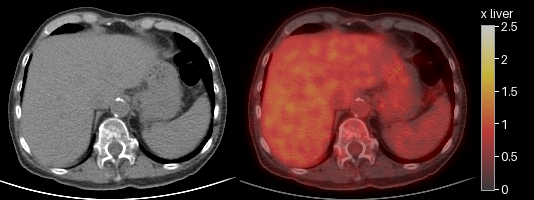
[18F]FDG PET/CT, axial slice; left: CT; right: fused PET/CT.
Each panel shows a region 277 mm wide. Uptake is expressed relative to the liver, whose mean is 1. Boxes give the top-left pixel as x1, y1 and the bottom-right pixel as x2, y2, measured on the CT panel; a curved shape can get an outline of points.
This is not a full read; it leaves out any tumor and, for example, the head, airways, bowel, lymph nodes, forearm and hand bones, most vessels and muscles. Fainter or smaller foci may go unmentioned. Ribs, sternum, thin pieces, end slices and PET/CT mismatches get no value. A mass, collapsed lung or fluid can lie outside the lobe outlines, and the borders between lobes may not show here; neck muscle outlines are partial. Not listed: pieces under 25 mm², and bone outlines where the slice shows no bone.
Lower chest and upper abdomen.
Structures:
Liver: x1=22 y1=33 x2=152 y2=163; mean uptake on this slice 1.0 times the whole liver's mean
Left lower lobe: outline 190,47 201,51 211,70 213,110 203,72 195,63 193,55 186,50 and x1=175 y1=127 x2=211 y2=160 and x1=146 y1=152 x2=166 y2=162
Right middle lobe: x1=53 y1=24 x2=80 y2=32
Left upper lobe: x1=175 y1=34 x2=198 y2=49
Spleen: x1=143 y1=97 x2=208 y2=156; mean uptake 0.7 times the liver's
Stomach: x1=132 y1=55 x2=180 y2=122; mean uptake 0.7 times the liver's
Aorta: x1=111 y1=99 x2=129 y2=115; mean uptake 0.7 times the liver's
Inferior vena cava: x1=91 y1=96 x2=101 y2=108
Left deep back muscles: x1=123 y1=160 x2=160 y2=178; mean uptake 0.3 times the liver's
Right deep back muscles: x1=75 y1=163 x2=113 y2=181; mean uptake 0.4 times the liver's
Vertebra: x1=98 y1=118 x2=134 y2=167; mean uptake 0.8 times the liver's
Right ribs: x1=22 y1=54 x2=28 y2=66 and x1=17 y1=81 x2=21 y2=91 and x1=16 y1=106 x2=20 y2=117 and x1=20 y1=137 x2=29 y2=152 and x1=52 y1=168 x2=66 y2=173
Left ribs: x1=209 y1=59 x2=214 y2=70 and x1=214 y1=84 x2=217 y2=92 and x1=214 y1=106 x2=218 y2=117 and x1=202 y1=139 x2=211 y2=152 and x1=133 y1=139 x2=137 y2=147 and x1=164 y1=164 x2=178 y2=168